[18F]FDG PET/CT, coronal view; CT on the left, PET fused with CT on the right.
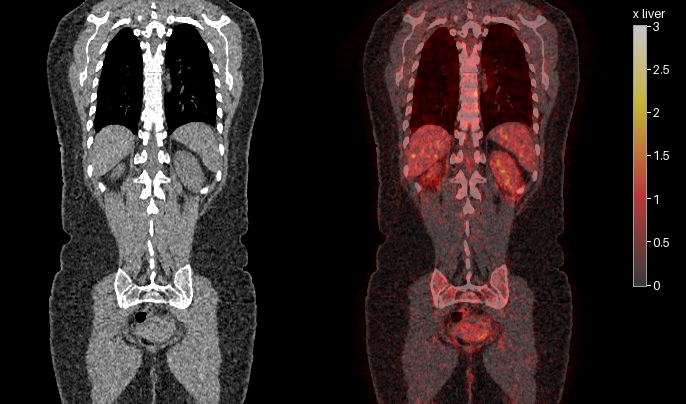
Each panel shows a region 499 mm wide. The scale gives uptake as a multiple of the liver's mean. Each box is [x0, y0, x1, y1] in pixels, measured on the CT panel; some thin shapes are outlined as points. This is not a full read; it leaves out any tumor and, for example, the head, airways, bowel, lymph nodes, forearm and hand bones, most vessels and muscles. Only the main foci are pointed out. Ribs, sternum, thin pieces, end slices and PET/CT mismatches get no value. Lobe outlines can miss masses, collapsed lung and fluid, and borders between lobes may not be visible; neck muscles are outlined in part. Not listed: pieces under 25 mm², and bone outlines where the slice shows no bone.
The plane lies in the back part of the trunk.
Anatomy and uptake:
Left kidney: [174, 151, 204, 192]; mean uptake 1.1 times the liver's
Right kidney: [108, 164, 125, 182]
Liver: [91, 126, 134, 178]; here 0.9 times the whole liver's mean
Left lower lobe: [165, 37, 216, 135]; mean uptake 0.3 times the liver's
Right lower lobe: [93, 45, 141, 135]; mean uptake 0.3 times the liver's
Left upper lobe: [171, 23, 211, 68]; mean uptake 0.3 times the liver's
Right upper lobe: [103, 28, 139, 65]; mean uptake 0.3 times the liver's
Spleen: [173, 123, 221, 172]; mean uptake 0.8 times the liver's
Aorta: [166, 66, 172, 94]
Left deep back muscles: [154, 193, 192, 282] and [157, 1, 173, 21]; mean uptake 0.2 times the liver's
Right deep back muscles: [108, 199, 149, 284] and [134, 1, 150, 25]; mean uptake 0.2 times the liver's
Left gluteus maximus: [169, 277, 219, 403]; mean uptake 0.2 times the liver's
Right gluteus maximus: [86, 275, 138, 403]; mean uptake 0.2 times the liver's
Left ilium: [174, 263, 192, 308]; mean uptake 0.6 times the liver's
Right ilium: [115, 268, 130, 306]; mean uptake 0.8 times the liver's
Sacrum: outline 152,272 154,272 153,282 155,284 170,284 172,289 180,294 182,308 172,305 169,296 160,289 157,289 156,292 163,300 162,302 144,301 147,291 143,289 135,299 140,300 140,302 132,303 126,308 122,306 124,302 122,299 134,285 139,285 140,287 151,283; mean uptake 0.7 times the liver's
Left scapula: outline 203,15 206,16 206,17 210,20 218,20 221,18 221,16 226,16 226,17 228,18 228,22 227,22 226,24 222,26 222,27 220,29 220,31 226,40 226,52 227,53 227,69 228,70 228,72 229,74 231,75 231,80 232,81 231,83 231,87 230,88 229,88 229,86 225,81 225,66 227,62 227,57 225,53 225,40 224,39 224,37 222,36 222,35 220,34 219,32 217,30 216,30 215,28 213,27 211,27 210,25 208,25 207,23 205,22 205,20 203,17; mean uptake 0.4 times the liver's
Right scapula: outline 105,13 107,13 106,21 98,26 92,39 87,44 87,63 87,42 96,30 94,23 88,21 88,16 93,15 96,18 101,18 and [79, 66, 86, 84]; mean uptake 0.4 times the liver's
Vertebrae (parts of 17 levels): [151, 3, 154, 8] and [151, 12, 156, 18] and [166, 15, 172, 22] and [136, 18, 140, 21] and [146, 20, 163, 28] and [157, 28, 164, 37] and [143, 29, 150, 37] and [144, 44, 161, 58] and [144, 59, 160, 71] and [143, 73, 160, 85] and [144, 86, 161, 100] and [143, 101, 162, 115] and [143, 117, 162, 131] and [143, 132, 149, 144] and [155, 133, 161, 147] and [141, 151, 145, 161] and [158, 151, 162, 161] and [135, 171, 149, 197] and [154, 171, 168, 195] and [140, 189, 144, 198] and [159, 189, 164, 200] and [146, 199, 157, 214] and [149, 221, 152, 235] and [148, 240, 153, 255] and [150, 259, 153, 268]; mean uptake 0.8 times the liver's
Right ribs: [112, 19, 130, 28] and [134, 29, 140, 36] and [140, 42, 145, 49] and [99, 44, 106, 53] and [143, 54, 144, 60] and [96, 61, 101, 71] and [93, 79, 96, 87] and [91, 94, 95, 101] and [89, 105, 93, 115] and [141, 113, 143, 119] and [86, 121, 91, 129] and [138, 130, 142, 138] and [87, 138, 91, 147] and [134, 154, 140, 163] and [87, 165, 90, 176] and [98, 183, 103, 191]
Left ribs: outline 176,18 189,18 196,20 201,25 203,30 197,27 195,24 192,24 191,22 176,21 and [166, 29, 171, 36] and [161, 42, 165, 49] and [208, 44, 213, 53] and [161, 57, 162, 62] and [214, 64, 217, 71] and [214, 79, 219, 87] and [216, 94, 220, 101] and [218, 108, 221, 118] and [218, 124, 221, 134] and [162, 132, 165, 138] and [219, 145, 223, 154] and [164, 154, 168, 163] and [216, 171, 220, 181] and [202, 189, 207, 194]